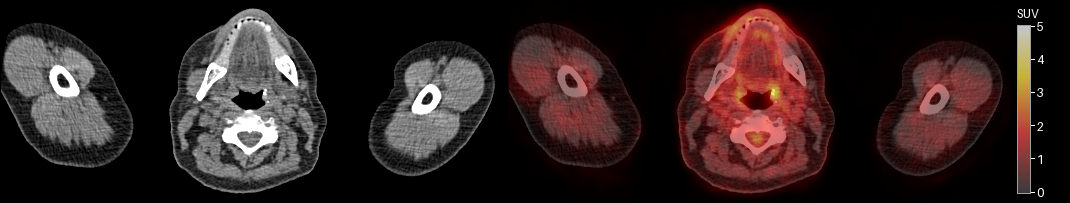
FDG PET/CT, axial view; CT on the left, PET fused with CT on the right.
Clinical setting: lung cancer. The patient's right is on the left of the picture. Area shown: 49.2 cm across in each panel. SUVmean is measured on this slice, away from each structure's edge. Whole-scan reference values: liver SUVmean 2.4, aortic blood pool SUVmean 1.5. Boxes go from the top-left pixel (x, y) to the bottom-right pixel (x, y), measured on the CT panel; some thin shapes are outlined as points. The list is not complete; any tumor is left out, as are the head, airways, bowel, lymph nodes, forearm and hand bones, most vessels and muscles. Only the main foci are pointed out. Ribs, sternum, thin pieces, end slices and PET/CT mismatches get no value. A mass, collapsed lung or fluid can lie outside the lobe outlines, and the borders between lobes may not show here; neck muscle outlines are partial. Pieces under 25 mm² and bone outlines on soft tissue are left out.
Level of the upper cervical spine.
[{"structure": "left humerus", "location": "(412, 84) to (440, 114)", "uptake": "SUVmean 0.8"}, {"structure": "right humerus", "location": "(49, 65) to (78, 97)", "uptake": "SUVmean 0.7"}, {"structure": "cervical vertebra", "location": "(223, 116) to (276, 155)", "uptake": "SUVmean 1.6"}]
A focus of increased uptake lies at the level of the upper neck, left of the midline, in front of the spine, at (264, 89) to (269, 95); peak SUV 3.9 in this picture.